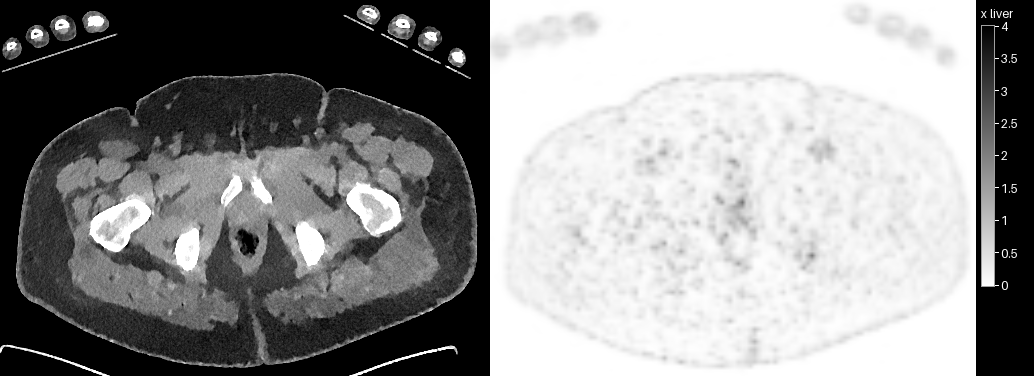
FDG PET/CT, axial view; left: CT; right: PET, darker meaning more uptake.
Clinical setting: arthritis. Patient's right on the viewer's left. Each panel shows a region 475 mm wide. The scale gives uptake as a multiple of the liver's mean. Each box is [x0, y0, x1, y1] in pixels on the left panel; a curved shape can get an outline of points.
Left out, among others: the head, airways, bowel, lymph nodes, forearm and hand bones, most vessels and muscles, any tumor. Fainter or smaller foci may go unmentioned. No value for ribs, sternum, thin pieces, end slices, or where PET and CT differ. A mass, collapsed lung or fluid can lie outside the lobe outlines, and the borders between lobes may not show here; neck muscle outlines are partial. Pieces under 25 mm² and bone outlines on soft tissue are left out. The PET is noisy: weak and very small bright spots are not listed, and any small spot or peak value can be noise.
The slice passes through the pelvis.
[{"structure": "left gluteus maximus", "location": "[269, 229, 431, 322]", "uptake": "mean uptake 0.2 times the liver's"}, {"structure": "right gluteus maximus", "location": "[75, 249, 233, 326]", "uptake": "mean uptake 0.2 times the liver's"}, {"structure": "left iliopsoas", "location": "[342, 161, 365, 183]", "uptake": "mean uptake 0.2 times the liver's"}, {"structure": "right iliopsoas", "location": "[120, 169, 150, 194]", "uptake": "mean uptake 0.2 times the liver's"}, {"structure": "left ischium", "location": "[296, 225, 324, 267]", "uptake": "mean uptake 0.5 times the liver's"}, {"structure": "left pubic bone", "location": "[250, 177, 272, 208]", "uptake": "mean uptake 0.4 times the liver's"}, {"structure": "right ischium", "location": "[175, 229, 199, 271]", "uptake": "mean uptake 0.5 times the liver's"}, {"structure": "right pubic bone", "location": "[221, 175, 242, 207]"}, {"structure": "left femur", "location": "[347, 182, 401, 234]", "uptake": "mean uptake 0.2 times the liver's"}, {"structure": "right femur", "location": "[89, 199, 149, 251]", "uptake": "mean uptake 0.3 times the liver's"}]